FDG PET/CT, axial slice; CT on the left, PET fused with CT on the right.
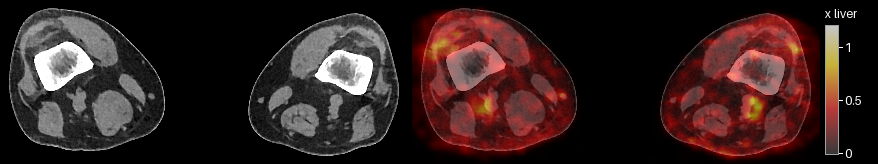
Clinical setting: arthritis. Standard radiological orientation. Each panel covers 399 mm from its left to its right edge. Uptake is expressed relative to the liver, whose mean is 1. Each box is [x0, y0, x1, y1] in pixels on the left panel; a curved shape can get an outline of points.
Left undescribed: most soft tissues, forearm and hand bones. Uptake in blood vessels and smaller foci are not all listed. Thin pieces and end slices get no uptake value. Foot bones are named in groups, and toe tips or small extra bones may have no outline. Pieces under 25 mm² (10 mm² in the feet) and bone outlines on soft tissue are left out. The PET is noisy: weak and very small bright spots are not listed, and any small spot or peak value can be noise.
Thighs.
| Structure | Location | Uptake |
|---|---|---|
| left femur | [315, 49, 373, 94] | mean uptake 0.2 times the liver's |
| right femur | [34, 41, 92, 89] | mean uptake 0.1 times the liver's |